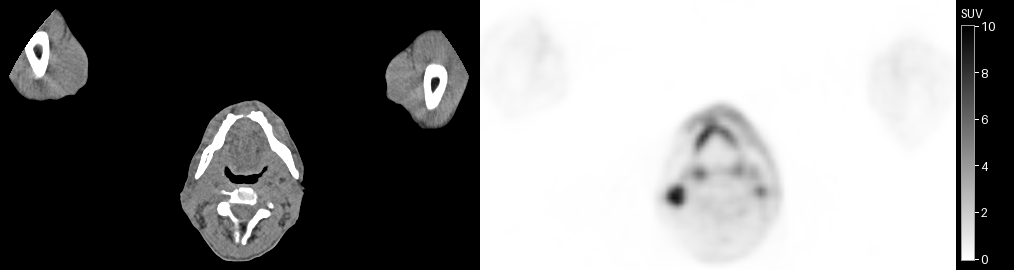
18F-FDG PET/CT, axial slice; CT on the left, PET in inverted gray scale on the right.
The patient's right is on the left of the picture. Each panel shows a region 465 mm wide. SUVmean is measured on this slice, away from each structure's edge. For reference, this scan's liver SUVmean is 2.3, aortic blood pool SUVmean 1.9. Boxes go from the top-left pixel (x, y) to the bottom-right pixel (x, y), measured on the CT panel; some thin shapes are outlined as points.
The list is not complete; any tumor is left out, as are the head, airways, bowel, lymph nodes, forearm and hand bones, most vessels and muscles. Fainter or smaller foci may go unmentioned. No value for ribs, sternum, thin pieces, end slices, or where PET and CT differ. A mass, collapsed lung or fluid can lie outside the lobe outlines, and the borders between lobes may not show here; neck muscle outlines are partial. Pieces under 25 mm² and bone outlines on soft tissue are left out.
Level of the upper cervical spine.
| Structure | Location | Uptake |
|---|---|---|
| left humerus | (424, 62) to (446, 108) | SUVmean 0.4 |
| right humerus | (26, 31) to (48, 75) | SUVmean 0.5 |
| cervical vertebrae (parts of two levels) | (240, 188) to (251, 193) and (223, 191) to (256, 204) and (218, 202) to (228, 214) and (241, 209) to (270, 244) and (226, 211) to (236, 224) | - |
Focal uptake at the level of the upper neck, far right of the midline, at (184, 183) to (206, 207): peak SUV 9.1 in this picture. There is a focus of increased uptake at the level of the upper neck, over 4 cm in front of the spine, near the midline (peak SUV 7.6 in this picture), at (213, 110) to (265, 151). Focal uptake at the level of the upper neck, right of the midline, in front of the spine, at (210, 166) to (228, 180): peak SUV 5.6 in this picture. There is a focus of increased uptake at the level of the upper neck, left of the midline, beside the spine (peak SUV 5.4 in this picture), at (273, 185) to (287, 197). There is a focus of increased uptake at the level of the upper neck, left of the midline, in front of the spine (peak SUV 4.6 in this picture), at (250, 163) to (266, 176). A focus of increased uptake lies at the level of the upper neck, left of the midline, in front of the spine, at (269, 169) to (276, 177); peak SUV 3.4 in this picture.